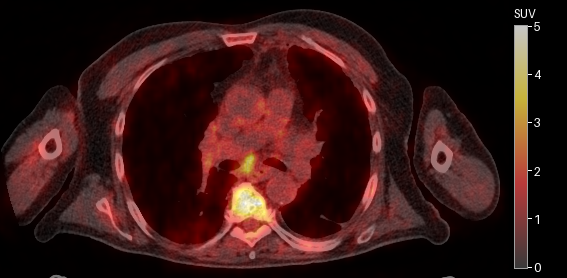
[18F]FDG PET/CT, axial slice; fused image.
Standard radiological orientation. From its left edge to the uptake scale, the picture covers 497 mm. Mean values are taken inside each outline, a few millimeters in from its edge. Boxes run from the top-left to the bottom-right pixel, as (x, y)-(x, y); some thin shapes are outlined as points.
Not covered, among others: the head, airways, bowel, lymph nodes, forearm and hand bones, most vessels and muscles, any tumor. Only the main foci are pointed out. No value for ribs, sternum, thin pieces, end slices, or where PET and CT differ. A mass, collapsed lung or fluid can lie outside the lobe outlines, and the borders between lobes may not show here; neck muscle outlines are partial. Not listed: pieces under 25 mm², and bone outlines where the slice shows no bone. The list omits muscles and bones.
Thoracic level.
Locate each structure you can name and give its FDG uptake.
Outlined structures:
Left lower lobe: (281, 191)-(339, 237); SUVmean 0.6
Right lower lobe: (129, 166)-(234, 242); SUVmean 0.6
Right middle lobe: (123, 95)-(200, 181); SUVmean 0.3
Left upper lobe: (288, 46)-(370, 224); SUVmean 0.5
Right upper lobe: (137, 46)-(250, 139); SUVmean 0.5
Aorta: (224, 88)-(263, 124) and (266, 172)-(297, 204); SUVmean 1.3
Pulmonary artery: outline (274, 89) (287, 89) (293, 97) (283, 127) (247, 153) (213, 164) (204, 161) (204, 149) (227, 142) (263, 121) (269, 92) and (283, 145)-(310, 177); SUVmean 1.4
A focus of increased uptake lies in the chest, near the midline, next to the pulmonary artery, at (241, 155)-(254, 173); peak SUV 4.1 in this picture.